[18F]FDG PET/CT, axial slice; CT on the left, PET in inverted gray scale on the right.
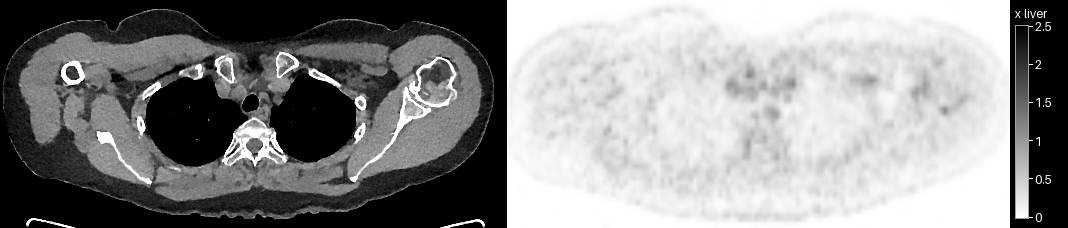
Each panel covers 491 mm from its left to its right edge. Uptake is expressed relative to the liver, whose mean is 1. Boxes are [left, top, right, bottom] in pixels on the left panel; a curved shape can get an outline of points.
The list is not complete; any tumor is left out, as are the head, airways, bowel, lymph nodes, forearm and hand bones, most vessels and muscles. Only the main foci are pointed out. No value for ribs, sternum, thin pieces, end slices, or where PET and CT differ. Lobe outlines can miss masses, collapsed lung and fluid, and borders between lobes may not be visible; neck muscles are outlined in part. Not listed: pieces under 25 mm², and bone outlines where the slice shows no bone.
Chest.
| Structure | Location | Uptake |
|---|---|---|
| left upper lobe | [270, 76, 357, 161] | mean uptake 0.2 times the liver's |
| right upper lobe | [146, 76, 246, 166] | mean uptake 0.2 times the liver's |
| left deep back muscles | [258, 162, 293, 185] | mean uptake 0.4 times the liver's |
| right deep back muscles | [217, 160, 251, 185] | mean uptake 0.3 times the liver's |
| left clavicle | [276, 51, 297, 76] | mean uptake 0.4 times the liver's |
| right clavicle | [216, 56, 234, 81] | mean uptake 0.4 times the liver's |
| left humerus | [410, 56, 456, 107] | mean uptake 0.4 times the liver's |
| right humerus | [61, 61, 83, 84] | mean uptake 0.2 times the liver's |
| left scapula | outline 405,88 409,88 421,104 429,107 429,112 410,121 386,153 368,164 353,181 353,177 370,160 383,153 393,139 404,104 | mean uptake 0.4 times the liver's |
| right scapula | outline 98,133 111,134 115,147 123,161 136,174 149,179 149,182 144,182 131,170 127,169 116,151 109,144 100,142 | - |
| vertebrae (parts of two levels) | [237, 118, 270, 136] and [224, 137, 283, 167] | - |
| right ribs | [180, 63, 200, 77] and [143, 82, 160, 97] and [137, 115, 143, 133] and [226, 133, 237, 153] and [166, 163, 187, 173] | - |
| left ribs | [308, 68, 339, 85] and [355, 95, 365, 108] and [355, 122, 365, 141] and [270, 132, 281, 152] | - |